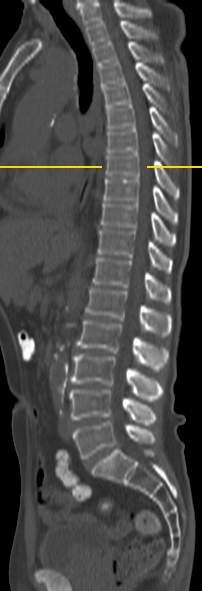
Sagittal CT along the spine; the yellow line, broken over the vertebra, marks the level of the next picture.
The slice is at T8.
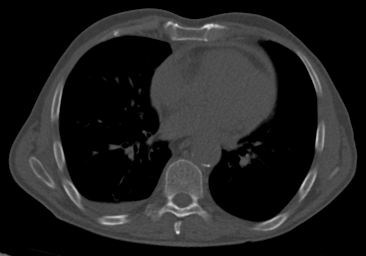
Axial CT, bone window.
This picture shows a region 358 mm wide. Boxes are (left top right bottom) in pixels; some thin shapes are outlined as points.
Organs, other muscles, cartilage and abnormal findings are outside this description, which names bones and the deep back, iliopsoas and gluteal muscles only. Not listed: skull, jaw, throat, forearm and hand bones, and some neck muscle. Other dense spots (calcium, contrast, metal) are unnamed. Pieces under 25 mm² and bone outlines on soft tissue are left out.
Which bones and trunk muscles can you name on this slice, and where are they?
On this slice:
Part of T7: (174 221 180 232)
T8: (149 159 211 222)
Left rib 5: (298 53 322 95)
Left rib 6: (315 123 324 152)
Left rib 7: (298 170 316 202)
Left rib 8: (251 213 287 229)
Right rib 5: (51 84 62 122)
Right rib 6: (54 143 63 171)
Right rib 7: (63 181 83 209)
Right rib 8: (100 215 131 225)
Sternum: (173 24 207 40)
Right scapula: (29 157 54 186)
Left paraspinal muscles: (183 218 230 237)
Right paraspinal muscles: (134 215 173 235)